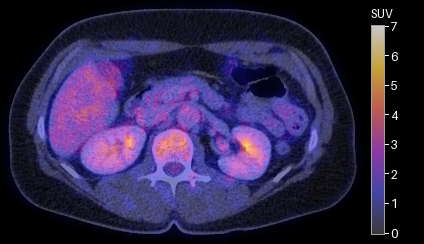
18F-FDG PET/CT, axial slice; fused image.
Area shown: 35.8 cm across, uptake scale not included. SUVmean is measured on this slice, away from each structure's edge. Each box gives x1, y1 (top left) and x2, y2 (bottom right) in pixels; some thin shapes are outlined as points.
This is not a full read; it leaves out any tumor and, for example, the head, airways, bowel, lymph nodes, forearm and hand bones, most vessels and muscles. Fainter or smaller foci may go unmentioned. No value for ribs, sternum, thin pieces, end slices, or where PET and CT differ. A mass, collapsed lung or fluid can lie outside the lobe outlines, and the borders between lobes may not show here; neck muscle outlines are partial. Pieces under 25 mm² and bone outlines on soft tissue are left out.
Abdomen.
[{"structure": "gallbladder", "location": "x1=98 y1=61 x2=122 y2=86", "uptake": "SUVmean 2.7"}, {"structure": "left kidney", "location": "x1=218 y1=126 x2=271 y2=179", "uptake": "SUVmean 2.9"}, {"structure": "right kidney", "location": "x1=81 y1=126 x2=145 y2=174", "uptake": "SUVmean 2.9"}, {"structure": "liver", "location": "x1=49 y1=61 x2=119 y2=156", "uptake": "SUVmean 2.7"}, {"structure": "pancreas", "location": "x1=147 y1=77 x2=223 y2=108", "uptake": "SUVmean 1.7"}, {"structure": "aorta", "location": "x1=177 y1=104 x2=199 y2=126", "uptake": "SUVmean 2.3"}, {"structure": "inferior vena cava", "location": "x1=137 y1=106 x2=168 y2=125", "uptake": "SUVmean 2.0"}, {"structure": "portal and splenic vein", "location": "x1=164 y1=86 x2=189 y2=100"}, {"structure": "left deep back muscles", "location": "x1=178 y1=180 x2=245 y2=220", "uptake": "SUVmean 0.9"}, {"structure": "right deep back muscles", "location": "x1=98 y1=183 x2=169 y2=219", "uptake": "SUVmean 0.9"}, {"structure": "left psoas", "location": "x1=197 y1=144 x2=203 y2=168"}, {"structure": "right psoas", "location": "x1=143 y1=153 x2=151 y2=168"}, {"structure": "vertebra", "location": "x1=146 y1=129 x2=209 y2=193", "uptake": "SUVmean 3.5"}, {"structure": "right ribs", "location": "x1=38 y1=117 x2=43 y2=136 and x1=61 y1=164 x2=77 y2=176"}, {"structure": "left ribs", "location": "x1=309 y1=130 x2=316 y2=149 and x1=275 y1=167 x2=289 y2=180"}]
On PET there is increased uptake at x1=243 y1=141 x2=255 y2=153, in or next to the left kidney (peak SUV 5.5 in this picture). On PET there is increased uptake at x1=126 y1=139 x2=131 y2=146, in or next to the right kidney (peak SUV 4.9 in this picture).